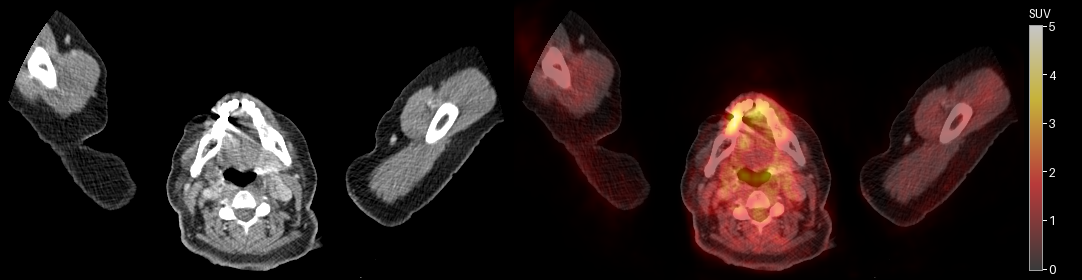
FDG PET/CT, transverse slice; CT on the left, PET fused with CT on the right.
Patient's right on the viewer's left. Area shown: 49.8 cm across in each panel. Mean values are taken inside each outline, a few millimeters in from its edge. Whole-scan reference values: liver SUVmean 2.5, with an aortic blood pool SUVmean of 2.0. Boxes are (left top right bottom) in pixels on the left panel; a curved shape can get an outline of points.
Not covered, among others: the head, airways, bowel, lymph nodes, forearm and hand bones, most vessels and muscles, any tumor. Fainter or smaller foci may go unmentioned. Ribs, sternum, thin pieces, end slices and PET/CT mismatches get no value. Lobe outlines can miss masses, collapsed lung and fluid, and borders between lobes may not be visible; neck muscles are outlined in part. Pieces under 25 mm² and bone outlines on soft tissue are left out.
Level of the middle cervical spine.
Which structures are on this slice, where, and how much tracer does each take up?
| Structure | Location | Uptake |
|---|---|---|
| left humerus | (426 102 458 143) | - |
| right humerus | (30 47 56 88) | mean SUV 1.0 |
| cervical vertebrae (parts of two levels) | (233 192 253 208) and (257 202 269 214) and (219 210 233 218) and (239 218 255 231) | - |
There is a focus of increased uptake at the level of the middle of the neck, over 4 cm in front of the spine (SUV up to 4.3 here), at (216 111 226 129). A focus of increased uptake lies at the level of the middle of the neck, over 4 cm in front of the spine, near the midline, at (240 108 247 114); SUV up to 3.6 here.